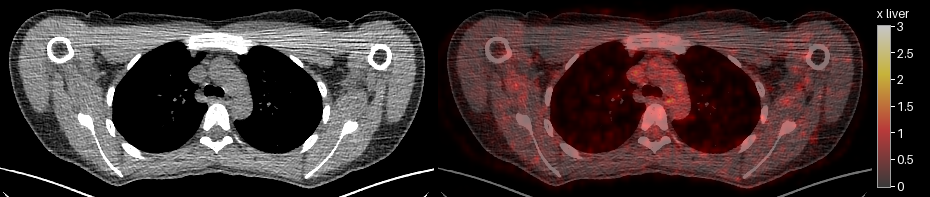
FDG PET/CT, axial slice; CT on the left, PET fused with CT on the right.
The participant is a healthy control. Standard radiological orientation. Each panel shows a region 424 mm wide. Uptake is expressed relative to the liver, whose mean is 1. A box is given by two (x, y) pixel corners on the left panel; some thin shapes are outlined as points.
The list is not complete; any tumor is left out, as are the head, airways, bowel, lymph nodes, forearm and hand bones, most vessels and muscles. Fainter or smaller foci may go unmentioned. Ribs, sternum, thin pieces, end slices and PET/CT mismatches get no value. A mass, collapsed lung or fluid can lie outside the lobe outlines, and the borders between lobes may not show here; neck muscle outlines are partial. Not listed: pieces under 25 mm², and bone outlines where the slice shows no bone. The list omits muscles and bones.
Chest.
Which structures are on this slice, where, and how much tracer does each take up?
[{"structure": "left lower lobe", "location": "(235, 120)-(307, 153)", "uptake": "mean uptake 0.3 times the liver's"}, {"structure": "right lower lobe", "location": "(144, 136)-(191, 152)"}, {"structure": "left upper lobe", "location": "(241, 45)-(321, 136)", "uptake": "mean uptake 0.2 times the liver's"}, {"structure": "right upper lobe", "location": "(113, 42)-(206, 150)", "uptake": "mean uptake 0.2 times the liver's"}, {"structure": "aorta", "location": "(209, 59)-(252, 119)", "uptake": "mean uptake 0.8 times the liver's"}]